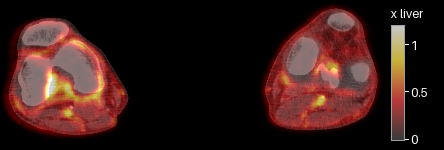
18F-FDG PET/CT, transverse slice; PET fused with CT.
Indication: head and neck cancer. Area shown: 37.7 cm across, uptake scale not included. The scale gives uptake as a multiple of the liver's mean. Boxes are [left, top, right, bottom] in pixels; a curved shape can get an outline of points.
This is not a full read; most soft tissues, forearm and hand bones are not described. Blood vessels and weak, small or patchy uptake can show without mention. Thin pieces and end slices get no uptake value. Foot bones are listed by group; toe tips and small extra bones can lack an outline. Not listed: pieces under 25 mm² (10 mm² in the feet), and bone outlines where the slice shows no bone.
Knee region.
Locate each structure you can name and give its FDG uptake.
On this slice:
Left femur: [285, 36, 320, 77] and [346, 60, 369, 86]; mean uptake 0.1 times the liver's
Right femur: [18, 40, 103, 105]; mean uptake 0.1 times the liver's away from the focus
Left patella: [327, 12, 354, 30]; mean uptake 0.1 times the liver's
Right patella: [22, 21, 67, 45]; mean uptake 0.1 times the liver's
Left tibia: [317, 62, 342, 89]
Focal uptake at the edge of the right femur, at [46, 74, 58, 97]: peak above 1.2 times the liver's mean, the top of the scale. Focal uptake in the right knee region, next to the right femur, at [64, 84, 72, 95]: peak uptake 1.0 times the liver's mean. A focus of increased uptake lies in the right knee region, next to the right femur, at [92, 89, 101, 97]; peak uptake 0.9 times the liver's mean. A blood vessel, other physiologic uptake, inflammation or a lesion can look like this.